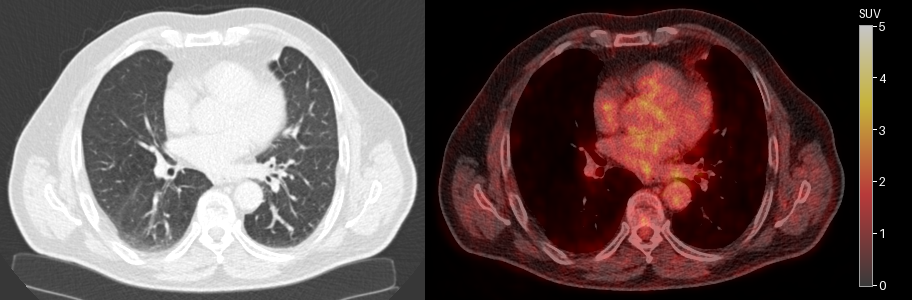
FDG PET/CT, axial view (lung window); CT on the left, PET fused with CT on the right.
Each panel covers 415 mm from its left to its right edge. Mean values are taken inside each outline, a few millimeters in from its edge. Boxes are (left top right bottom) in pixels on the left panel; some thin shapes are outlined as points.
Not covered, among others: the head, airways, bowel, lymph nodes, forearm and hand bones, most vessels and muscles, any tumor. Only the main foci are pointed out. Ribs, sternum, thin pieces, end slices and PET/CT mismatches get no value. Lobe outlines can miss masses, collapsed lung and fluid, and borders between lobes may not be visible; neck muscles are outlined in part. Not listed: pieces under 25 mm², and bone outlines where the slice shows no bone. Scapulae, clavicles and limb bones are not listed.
Chest.
On this slice:
Lower lobe of the left lung: (244 148 338 248); mean SUV 0.5
Lower lobe of the right lung: (113 168 212 253); mean SUV 0.5
Middle lobe of the right lung: (92 51 172 176); mean SUV 0.3
Upper lobe of the left lung: (258 46 337 156); mean SUV 0.4
Upper lobe of the right lung: (82 101 141 222) and outline 147,49 151,49 152,53 145,62 128,73 107,80 99,87 102,77 119,61; mean SUV 0.3
Heart muscle: (230 81 286 142); mean SUV 1.6
Left atrium: (184 126 248 171); mean SUV 2.0
Right atrium: (164 85 192 130); mean SUV 1.6
Left ventricle: (229 111 248 131) and (258 114 263 120)
Right ventricle: (189 61 258 104); mean SUV 1.4
Aorta: (190 100 221 130) and (235 181 261 210); mean SUV 1.9
Left paraspinal muscles: (226 249 261 271); mean SUV 1.0
Right paraspinal muscles: (173 249 214 270); mean SUV 0.9
Sternum: (187 32 218 46)
Vertebrae (parts of three levels): outline 210,194 223,195 228,198 229,205 222,204 217,199 212,199 205,206 205,214 203,219 199,221 199,202 and (222 226 232 241) and (199 228 211 241) and (202 242 229 256) and (216 255 221 262)
Right ribs: (72 135 80 176) and (81 195 98 230) and outline 194,223 198,225 200,230 198,235 183,253 171,260 165,260 190,234 and (115 245 143 264)
Left ribs: (324 71 342 111) and (339 137 348 171) and outline 339,191 343,193 337,216 329,230 316,241 319,235 323,233 327,215 and outline 237,222 241,233 256,246 291,257 276,261 249,252 233,233